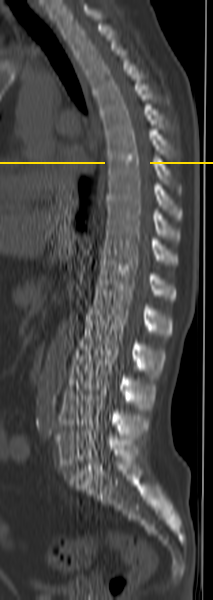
Sagittal CT along the spine; the yellow line, broken over the vertebra, marks the level of the next picture.
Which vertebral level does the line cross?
The line runs through the body of T8.
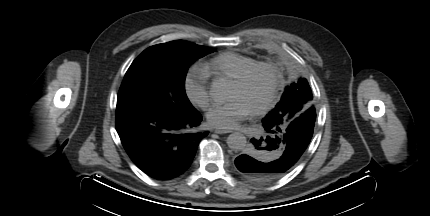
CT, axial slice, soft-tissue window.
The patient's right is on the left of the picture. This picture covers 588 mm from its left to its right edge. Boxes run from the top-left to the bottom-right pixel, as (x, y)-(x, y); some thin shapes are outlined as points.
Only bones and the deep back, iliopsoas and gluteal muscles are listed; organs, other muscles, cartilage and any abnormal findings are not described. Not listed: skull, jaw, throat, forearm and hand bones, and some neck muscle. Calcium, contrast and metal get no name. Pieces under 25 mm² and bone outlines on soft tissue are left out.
[{"structure": "part of T7", "location": "(205, 188)-(209, 193)"}, {"structure": "T8 vertebra", "location": "(187, 141)-(234, 185)"}, {"structure": "left 4th rib", "location": "(285, 46)-(303, 62)"}, {"structure": "left 5th rib", "location": "(311, 77)-(319, 96)"}, {"structure": "left 6th rib", "location": "(318, 108)-(325, 125)"}, {"structure": "left 7th rib", "location": "(309, 135)-(320, 152)"}, {"structure": "left 8th rib", "location": "outline (301, 165) (301, 169) (288, 181) (274, 189) (266, 189)"}, {"structure": "right 5th rib", "location": "(121, 56)-(132, 74)"}, {"structure": "right 6th rib", "location": "(110, 92)-(115, 108)"}, {"structure": "right 7th rib", "location": "(111, 128)-(120, 145)"}, {"structure": "right 8th rib", "location": "outline (131, 165) (137, 168) (150, 180) (151, 179) (158, 184) (152, 185) (144, 181) (134, 172) (131, 168)"}, {"structure": "sternum", "location": "(210, 37)-(238, 45)"}, {"structure": "left humerus", "location": "(369, 100)-(384, 117)"}, {"structure": "right humerus", "location": "(54, 88)-(70, 107)"}, {"structure": "left deep back muscles", "location": "(213, 180)-(244, 195)"}, {"structure": "right deep back muscles", "location": "(179, 179)-(205, 193)"}]